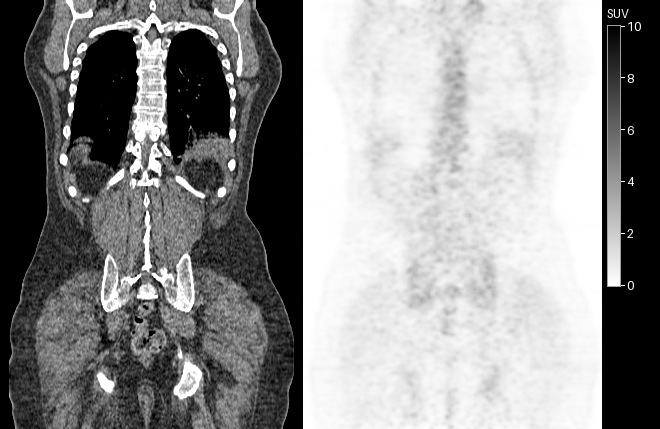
FDG PET/CT, coronal slice; CT on the left, PET in inverted gray scale on the right.
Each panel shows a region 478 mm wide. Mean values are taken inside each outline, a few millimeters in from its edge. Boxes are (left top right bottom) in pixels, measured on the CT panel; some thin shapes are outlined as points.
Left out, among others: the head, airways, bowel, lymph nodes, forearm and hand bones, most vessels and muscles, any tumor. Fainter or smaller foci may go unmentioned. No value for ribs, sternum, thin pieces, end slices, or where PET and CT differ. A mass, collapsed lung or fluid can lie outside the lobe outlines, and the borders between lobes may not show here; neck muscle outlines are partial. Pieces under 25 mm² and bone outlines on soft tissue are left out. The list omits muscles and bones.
The plane lies in the back part of the trunk.
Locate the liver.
At (77 144 85 151).
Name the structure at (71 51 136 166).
Right lower lobe, SUVmean 0.5.
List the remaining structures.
Right upper lobe: (82 32 134 68); SUVmean 0.6
Left lower lobe: (167 49 228 162); SUVmean 0.6
Left upper lobe: (171 30 221 70); SUVmean 0.6
Spleen: (204 139 222 151)